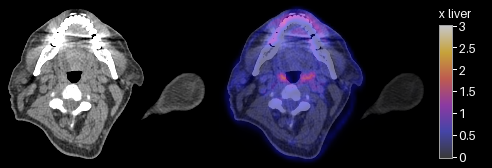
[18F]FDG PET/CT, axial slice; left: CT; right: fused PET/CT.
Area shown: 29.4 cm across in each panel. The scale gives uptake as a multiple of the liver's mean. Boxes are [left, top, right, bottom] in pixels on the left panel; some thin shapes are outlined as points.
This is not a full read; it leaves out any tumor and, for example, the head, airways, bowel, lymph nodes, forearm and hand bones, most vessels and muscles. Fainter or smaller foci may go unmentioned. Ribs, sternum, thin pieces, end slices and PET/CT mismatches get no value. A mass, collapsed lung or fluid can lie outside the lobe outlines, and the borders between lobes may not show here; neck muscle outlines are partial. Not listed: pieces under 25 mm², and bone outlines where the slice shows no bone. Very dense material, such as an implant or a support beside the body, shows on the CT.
Level of the upper cervical spine.
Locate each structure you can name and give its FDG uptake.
[{"structure": "cervical vertebrae (parts of two levels)", "location": "[66, 85, 78, 97] and [63, 91, 68, 97] and [75, 95, 80, 99] and [49, 100, 62, 108] and [72, 103, 90, 114] and [55, 104, 65, 112]"}]
There is a focus of increased uptake at the level of the upper neck, near the midline, in front of the spine (peak uptake 1.7 times the liver's mean), at [61, 75, 66, 79]. A focus of increased uptake lies at the level of the upper neck, left of the midline, in front of the spine, at [83, 74, 94, 78]; peak uptake 1.5 times the liver's mean.